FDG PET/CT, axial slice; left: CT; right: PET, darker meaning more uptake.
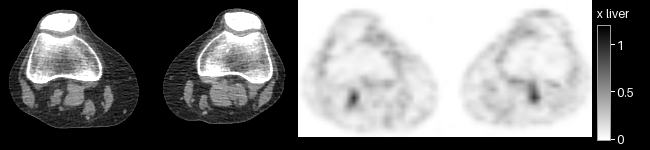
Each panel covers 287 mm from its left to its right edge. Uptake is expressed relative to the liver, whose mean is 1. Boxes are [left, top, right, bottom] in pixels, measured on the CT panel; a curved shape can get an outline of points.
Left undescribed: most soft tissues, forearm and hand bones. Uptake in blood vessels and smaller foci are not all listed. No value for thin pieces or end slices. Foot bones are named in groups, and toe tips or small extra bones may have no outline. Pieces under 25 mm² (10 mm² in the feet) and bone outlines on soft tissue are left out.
Knee region.
| Structure | Location | Uptake |
|---|---|---|
| left femur | [197, 31, 272, 84] | mean uptake 0.1 times the liver's |
| right femur | [26, 33, 101, 84] | mean uptake 0.1 times the liver's |
| left patella | [225, 12, 259, 30] | mean uptake 0.1 times the liver's |
| right patella | [41, 13, 76, 31] | mean uptake 0.1 times the liver's |